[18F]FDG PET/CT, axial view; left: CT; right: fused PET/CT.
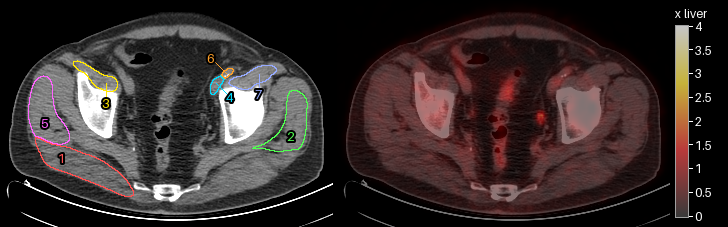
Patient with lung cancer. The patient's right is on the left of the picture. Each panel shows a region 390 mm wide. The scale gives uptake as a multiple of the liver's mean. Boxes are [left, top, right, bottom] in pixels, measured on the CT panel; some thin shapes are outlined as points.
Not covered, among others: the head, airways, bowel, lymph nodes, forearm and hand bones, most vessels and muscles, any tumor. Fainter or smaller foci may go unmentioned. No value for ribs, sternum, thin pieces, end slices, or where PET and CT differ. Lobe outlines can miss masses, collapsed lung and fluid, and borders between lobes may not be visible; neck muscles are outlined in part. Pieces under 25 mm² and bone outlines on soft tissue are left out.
The slice passes through the pelvis.
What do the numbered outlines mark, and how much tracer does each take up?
1: right gluteus maximus, mean uptake 0.3 times the liver's
2: left gluteus medius, mean uptake 0.3 times the liver's
3: right iliopsoas, mean uptake 0.5 times the liver's
4: left external iliac or femoral vein
5: right gluteus medius, mean uptake 0.4 times the liver's
6: left external iliac or femoral artery
7: left iliopsoas, mean uptake 0.4 times the liver's
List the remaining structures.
Right external iliac or femoral artery: [116, 68, 124, 80]
Right iliac or femoral vein: [123, 77, 133, 94]
Left gluteus maximus: [200, 150, 298, 199]; mean uptake 0.3 times the liver's
Left gluteus minimus: [252, 85, 283, 140]; mean uptake 0.4 times the liver's
Right gluteus minimus: [55, 73, 89, 132]; mean uptake 0.5 times the liver's
Left ilium and acetabulum: [219, 87, 263, 143]; mean uptake 0.4 times the liver's
Right ilium and acetabulum: [77, 72, 116, 137]; mean uptake 0.7 times the liver's
Sacrum: [153, 184, 199, 200] and [134, 183, 148, 189]; mean uptake 0.3 times the liver's